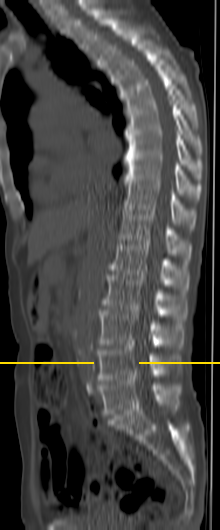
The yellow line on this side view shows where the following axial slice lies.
The line runs through the body of L4.
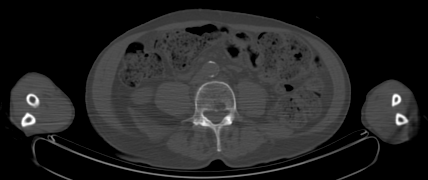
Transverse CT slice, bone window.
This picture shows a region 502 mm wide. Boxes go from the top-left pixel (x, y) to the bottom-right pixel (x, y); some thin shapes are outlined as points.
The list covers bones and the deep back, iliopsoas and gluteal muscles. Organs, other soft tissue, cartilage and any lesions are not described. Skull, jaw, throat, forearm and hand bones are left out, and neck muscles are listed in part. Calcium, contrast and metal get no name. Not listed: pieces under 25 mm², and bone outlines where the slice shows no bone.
Anatomy:
L4 vertebra: (186, 81) to (240, 151)
Left deep back muscles: (223, 125) to (262, 156)
Right deep back muscles: (168, 129) to (213, 158)
Left psoas: (238, 81) to (264, 115)
Right psoas: (155, 83) to (190, 115)